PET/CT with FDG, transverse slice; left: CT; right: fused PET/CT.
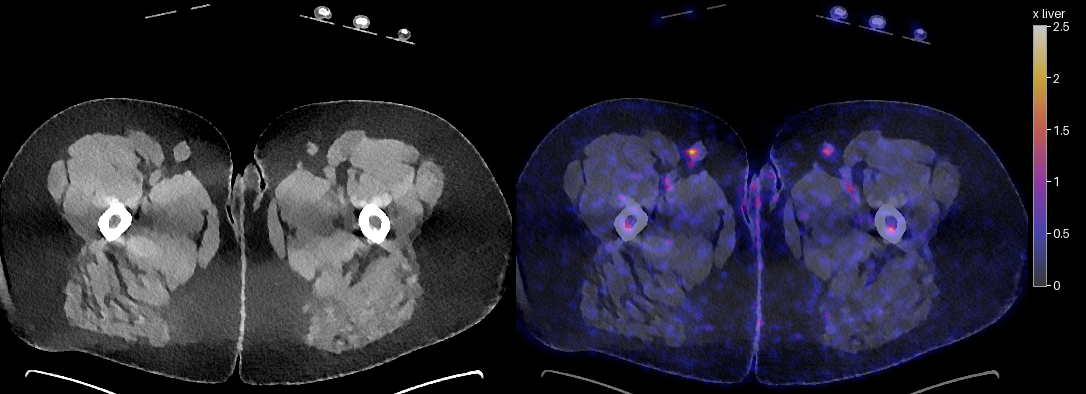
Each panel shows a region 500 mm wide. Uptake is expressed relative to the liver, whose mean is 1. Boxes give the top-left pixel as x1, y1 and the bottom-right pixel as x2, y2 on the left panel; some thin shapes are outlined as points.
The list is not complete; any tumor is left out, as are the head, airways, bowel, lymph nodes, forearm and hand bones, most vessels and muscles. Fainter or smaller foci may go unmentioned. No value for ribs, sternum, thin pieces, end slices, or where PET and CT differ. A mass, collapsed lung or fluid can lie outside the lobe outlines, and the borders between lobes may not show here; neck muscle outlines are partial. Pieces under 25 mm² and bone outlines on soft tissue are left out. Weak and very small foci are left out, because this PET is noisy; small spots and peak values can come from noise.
Level of the upper thighs, below the pelvic bones.
On this slice:
Left gluteus maximus: x1=315 y1=258 x2=408 y2=346; mean uptake 0.2 times the liver's
Right gluteus maximus: x1=75 y1=261 x2=166 y2=340; mean uptake 0.2 times the liver's
Left femur: x1=359 y1=202 x2=390 y2=244; mean uptake 0.5 times the liver's
Right femur: x1=98 y1=202 x2=131 y2=240; mean uptake 0.5 times the liver's